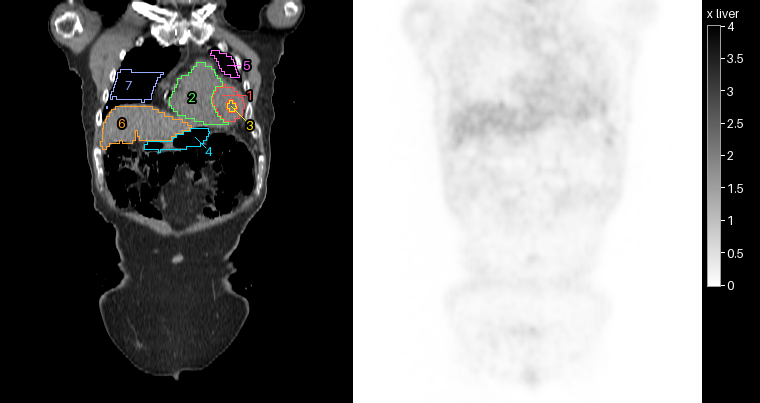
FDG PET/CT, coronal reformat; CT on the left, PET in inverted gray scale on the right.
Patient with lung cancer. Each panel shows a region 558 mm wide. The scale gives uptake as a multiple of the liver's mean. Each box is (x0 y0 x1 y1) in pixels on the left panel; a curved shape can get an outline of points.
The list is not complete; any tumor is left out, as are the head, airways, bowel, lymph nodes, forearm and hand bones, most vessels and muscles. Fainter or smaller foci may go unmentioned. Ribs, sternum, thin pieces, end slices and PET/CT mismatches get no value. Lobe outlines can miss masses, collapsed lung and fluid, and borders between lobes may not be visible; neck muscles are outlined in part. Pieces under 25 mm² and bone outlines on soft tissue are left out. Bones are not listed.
The plane lies in the front part of the trunk.
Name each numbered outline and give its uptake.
1: heart muscle
2: right ventricle, about 0.7 x liver
3: left ventricle
4: stomach with its contents, about 0.3 x liver
5: upper lobe of the left lung
6: liver, mean uptake on this slice 0.9 times the whole liver's mean
7: middle lobe of the right lung, about 0.2 x liver
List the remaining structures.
Upper lobe of the right lung: (123 41 179 71); about 0.2 x liver